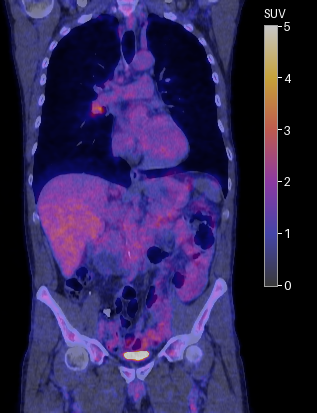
FDG PET/CT, coronal reformat; fused image.
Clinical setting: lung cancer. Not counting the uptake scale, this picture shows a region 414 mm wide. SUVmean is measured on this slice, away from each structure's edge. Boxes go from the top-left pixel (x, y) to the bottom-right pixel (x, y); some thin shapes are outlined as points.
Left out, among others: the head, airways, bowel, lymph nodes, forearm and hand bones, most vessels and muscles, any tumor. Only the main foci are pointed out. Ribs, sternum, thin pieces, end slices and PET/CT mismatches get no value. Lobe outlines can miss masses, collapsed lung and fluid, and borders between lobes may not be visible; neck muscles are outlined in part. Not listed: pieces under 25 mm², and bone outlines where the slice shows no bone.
The plane lies in the middle of the trunk.
| Structure | Location | Uptake |
|---|---|---|
| urinary bladder | (118, 350) to (151, 361) | peak over SUV 5, where the scale ends |
| liver | (37, 174) to (107, 278) | SUVmean about 2.0 |
| left lower lobe | outline (195, 127) (218, 128) (220, 132) (221, 143) (226, 155) (226, 194) (224, 194) (218, 179) (209, 171) (204, 171) (203, 169) (173, 171) (167, 175) (158, 175) (157, 177) (148, 177) (147, 175) (147, 170) (174, 169) (185, 162) (191, 155) (191, 144) (188, 135) (191, 133) (192, 128) | SUVmean about 0.3 |
| right lower lobe | (33, 100) to (130, 201) | SUVmean about 0.5 |
| right middle lobe | outline (62, 98) (91, 98) (88, 104) (89, 111) (86, 112) (85, 119) (99, 120) (105, 112) (108, 116) (110, 114) (111, 122) (98, 124) (97, 126) (92, 124) (84, 119) (77, 103) (70, 99) | - |
| left upper lobe | (147, 14) to (217, 134) | SUVmean about 0.4 |
| right upper lobe | (45, 16) to (118, 101) | SUVmean about 0.4 |
| pancreas | (148, 202) to (177, 217) and (107, 232) to (118, 250) | SUVmean about 1.6 |
| spleen | (192, 179) to (220, 201) | - |
| stomach | (142, 178) to (188, 208) | SUVmean about 1.4 |
| myocardium | outline (159, 116) (171, 118) (182, 128) (189, 142) (189, 150) (186, 157) (171, 168) (148, 166) (141, 152) (143, 146) (150, 159) (158, 163) (173, 162) (180, 154) (183, 148) (180, 135) (171, 126) (158, 120) | SUVmean about 1.2 |
| left atrium | (125, 114) to (155, 143) | SUVmean about 1.7 |
| right atrium | (111, 132) to (133, 154) | SUVmean about 1.5 |
| left ventricle | (144, 121) to (182, 162) | SUVmean about 1.7 |
| aorta | (123, 211) to (141, 261) and (133, 53) to (154, 69) and (131, 109) to (144, 122) | SUVmean about 1.7 |
| left iliac artery | (164, 301) to (171, 326) | - |
| right common iliac artery | (121, 264) to (136, 282) | - |
| right iliac artery | (98, 320) to (102, 328) | - |
| left external iliac vein | (164, 327) to (170, 336) | - |
| right external iliac vein | (97, 329) to (102, 338) | - |
| inferior vena cava | (105, 202) to (119, 224) and (112, 151) to (118, 155) | SUVmean about 1.6 |
| portal and splenic vein | (145, 206) to (149, 210) | - |
| pulmonary artery | (100, 77) to (153, 104) | SUVmean about 1.6 |
| left gluteus medius | (217, 302) to (229, 335) | SUVmean about 0.6 |
| right gluteus medius | (34, 316) to (42, 340) | SUVmean about 0.6 |
| left gluteus minimus | (208, 302) to (221, 340) | SUVmean about 0.6 |
| right gluteus minimus | (41, 304) to (56, 345) | SUVmean about 0.6 |
| left iliopsoas | (169, 290) to (210, 333) and (192, 359) to (210, 379) | SUVmean about 0.6 |
| right iliopsoas | (54, 295) to (97, 338) and (54, 371) to (77, 389) | SUVmean about 0.6 |
| left ilium, acetabulum and superior pubic ramus | outline (218, 278) (223, 279) (226, 289) (217, 297) (209, 309) (201, 335) (196, 340) (188, 341) (183, 348) (182, 358) (180, 359) (169, 361) (164, 356) (158, 356) (159, 351) (171, 337) (191, 333) (192, 327) (202, 309) (210, 300) | SUVmean about 1.4 |
| left pubic bone | (136, 362) to (152, 380) | SUVmean about 1.1 |
| right ilium and acetabulum | outline (40, 286) (46, 288) (66, 321) (78, 334) (95, 339) (102, 346) (107, 353) (106, 358) (100, 363) (93, 363) (89, 358) (88, 352) (73, 349) (67, 345) (52, 309) (37, 298) | SUVmean about 1.4 |
| right hip bone | (119, 366) to (133, 382) | SUVmean about 1.4 |
| left clavicle | (164, 0) to (171, 3) | - |
| right clavicle | (77, 0) to (85, 6) | - |
| left femur | (185, 344) to (201, 363) | - |
| right femur | (65, 348) to (88, 370) | SUVmean about 0.5 |
| left humerus | (207, 0) to (216, 1) | - |
| right humerus | (22, 0) to (52, 18) | SUVmean about 0.4 |
| vertebrae (parts of two levels) | (117, 0) to (137, 4) and (119, 5) to (133, 15) | - |
| right ribs | (78, 16) to (90, 24) and (60, 28) to (69, 34) and (49, 42) to (56, 50) and (42, 58) to (47, 68) and (40, 76) to (45, 85) and (38, 95) to (43, 104) and (35, 118) to (39, 127) and (32, 142) to (36, 154) and (28, 174) to (31, 184) and (33, 213) to (37, 220) | - |
| left ribs | (164, 14) to (175, 20) and (184, 25) to (191, 31) and (198, 39) to (205, 45) and (207, 54) to (213, 64) and (212, 74) to (217, 83) and (214, 95) to (219, 106) and (217, 121) to (223, 131) and (226, 148) to (231, 159) and (228, 179) to (230, 189) and (224, 211) to (228, 215) | - |
A focus of increased uptake lies in the chest, right of the midline, at (93, 105) to (102, 111); peak SUV 3.3 in this picture.